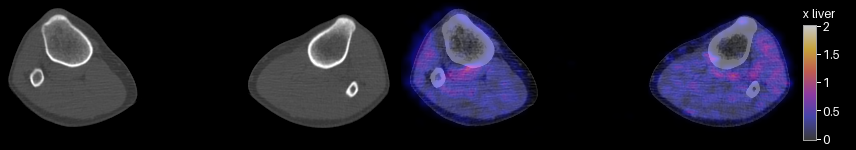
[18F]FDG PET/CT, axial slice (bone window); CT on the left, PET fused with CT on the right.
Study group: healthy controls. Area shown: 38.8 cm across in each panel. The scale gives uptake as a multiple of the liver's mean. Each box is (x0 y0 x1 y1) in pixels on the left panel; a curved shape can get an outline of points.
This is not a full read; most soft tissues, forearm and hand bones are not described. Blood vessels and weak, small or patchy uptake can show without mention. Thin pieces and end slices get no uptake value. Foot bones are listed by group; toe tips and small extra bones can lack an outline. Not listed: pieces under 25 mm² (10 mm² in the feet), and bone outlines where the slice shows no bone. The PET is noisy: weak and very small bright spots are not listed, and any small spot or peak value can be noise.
Lower legs.
Left fibula: (346 81 358 97). Right fibula: (29 67 43 87). Left tibia, (307 17 355 69), mean uptake 0.1 times the liver's. Right tibia (41 14 93 67): mean uptake 0.1 times the liver's.